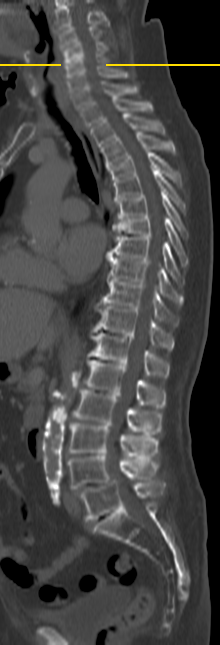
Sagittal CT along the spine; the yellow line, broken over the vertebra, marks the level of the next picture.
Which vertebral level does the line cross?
The line runs through the body of C5.
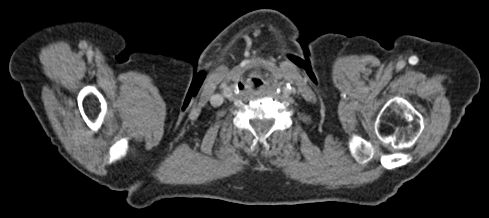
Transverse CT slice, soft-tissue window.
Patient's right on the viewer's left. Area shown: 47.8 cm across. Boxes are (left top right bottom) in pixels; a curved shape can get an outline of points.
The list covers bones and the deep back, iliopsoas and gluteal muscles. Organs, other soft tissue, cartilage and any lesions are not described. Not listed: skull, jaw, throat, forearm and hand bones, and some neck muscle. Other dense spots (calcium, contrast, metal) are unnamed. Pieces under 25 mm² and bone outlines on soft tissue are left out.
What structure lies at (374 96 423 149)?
Left humerus.
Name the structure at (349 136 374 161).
Left clavicle.
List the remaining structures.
Left scapula: (381 147 409 168)
C5 vertebra: (234 98 292 147)
Left deep back muscles (part): (271 136 290 158)
Right humerus: (78 86 106 131)
Right scapula: (108 139 127 161)